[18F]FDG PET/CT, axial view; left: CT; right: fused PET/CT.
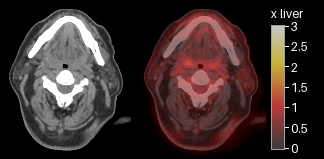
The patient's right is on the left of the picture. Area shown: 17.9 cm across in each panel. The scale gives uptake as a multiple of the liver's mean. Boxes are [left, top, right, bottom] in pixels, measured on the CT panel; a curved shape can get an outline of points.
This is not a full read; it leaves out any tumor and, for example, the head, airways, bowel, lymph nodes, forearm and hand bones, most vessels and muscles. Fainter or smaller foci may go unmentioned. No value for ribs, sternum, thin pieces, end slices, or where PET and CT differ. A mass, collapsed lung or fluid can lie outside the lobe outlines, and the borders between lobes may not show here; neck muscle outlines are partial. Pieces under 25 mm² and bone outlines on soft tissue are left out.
Level of the upper cervical spine.
[{"structure": "cervical vertebra", "location": "[57, 70, 73, 84] and outline 84,79 88,80 88,83 81,85 82,90 74,93 68,104 64,101 59,105 56,94 46,87 48,82 54,83 56,89 66,95", "uptake": "mean uptake 0.5 times the liver's"}]